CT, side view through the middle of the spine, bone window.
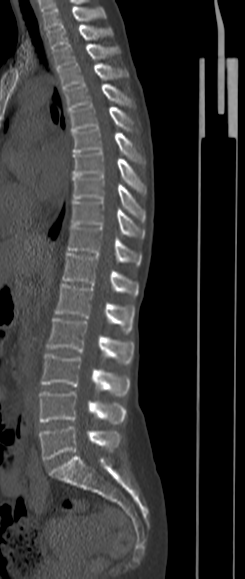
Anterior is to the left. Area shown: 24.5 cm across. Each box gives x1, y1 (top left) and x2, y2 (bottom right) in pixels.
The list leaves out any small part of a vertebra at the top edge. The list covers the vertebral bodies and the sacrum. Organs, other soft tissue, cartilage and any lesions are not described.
Vertebral levels from the top down:
C7: x1=39 y1=0 x2=52 y2=8 (cut by the top edge)
T1: x1=44 y1=11 x2=60 y2=26
T2: x1=48 y1=28 x2=67 y2=46
T3: x1=54 y1=47 x2=73 y2=65
T4: x1=60 y1=67 x2=83 y2=86
T5: x1=64 y1=87 x2=89 y2=107
T6: x1=70 y1=107 x2=97 y2=128
T7: x1=74 y1=129 x2=101 y2=149
T8: x1=75 y1=153 x2=103 y2=173
T9: x1=73 y1=176 x2=103 y2=198
T10: x1=71 y1=202 x2=102 y2=224
T11: x1=68 y1=227 x2=101 y2=252
T12: x1=63 y1=256 x2=97 y2=283
L1: x1=57 y1=285 x2=92 y2=315
L2: x1=48 y1=319 x2=86 y2=348
L3: x1=42 y1=354 x2=80 y2=384
L4: x1=40 y1=391 x2=75 y2=421
L5: x1=40 y1=428 x2=75 y2=458
Sacrum and coccyx: x1=49 y1=455 x2=147 y2=562